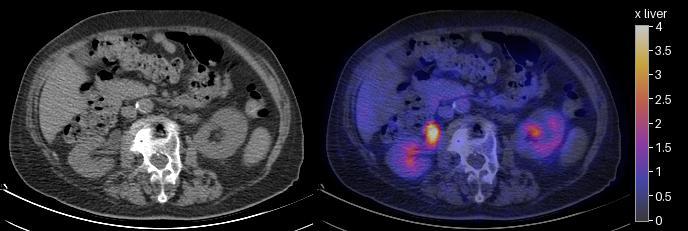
[18F]FDG PET/CT, axial slice; CT on the left, PET fused with CT on the right.
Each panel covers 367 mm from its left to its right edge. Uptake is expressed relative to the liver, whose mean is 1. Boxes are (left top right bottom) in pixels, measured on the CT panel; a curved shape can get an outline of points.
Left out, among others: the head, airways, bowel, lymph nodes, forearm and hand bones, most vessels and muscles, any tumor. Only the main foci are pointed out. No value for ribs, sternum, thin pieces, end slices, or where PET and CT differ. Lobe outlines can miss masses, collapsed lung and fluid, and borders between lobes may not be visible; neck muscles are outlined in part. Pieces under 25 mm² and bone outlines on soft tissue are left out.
The slice passes through the abdomen.
Gallbladder at (75 45 93 64). Left kidney (194 109 247 158): mean uptake 1.1 times the liver's. Right kidney, (68 137 113 177), mean uptake 1.2 times the liver's. Liver (39 56 88 142): here 0.6 times the whole liver's mean. Pancreas, (121 80 147 97), mean uptake 0.7 times the liver's. Spleen at (243 127 270 165). The aorta is at (136 98 153 113). Inferior vena cava at (121 106 135 117). Left deep back muscles (169 178 216 205): mean uptake 0.3 times the liver's. The right deep back muscles are at (108 178 155 203), mean uptake 0.4 times the liver's. Left psoas: (187 139 195 165). Right psoas: (120 138 133 168). Vertebrae (parts of two levels), (132 124 181 177) and (166 175 172 181) and (158 191 165 201), mean uptake 0.7 times the liver's.
On PET there is increased uptake at (212 127 222 136), in or next to the left kidney (peak uptake 2.9 times the liver's mean). Increased uptake in or close to the right kidney lies at (90 148 98 163); peak uptake 2.3 times the liver's mean.
There is also increased uptake at (108 123 122 145) (peak over 4 x liver, where the scale ends).